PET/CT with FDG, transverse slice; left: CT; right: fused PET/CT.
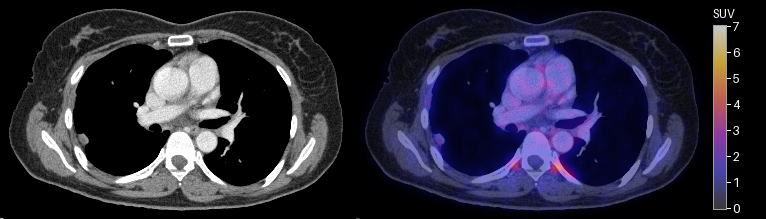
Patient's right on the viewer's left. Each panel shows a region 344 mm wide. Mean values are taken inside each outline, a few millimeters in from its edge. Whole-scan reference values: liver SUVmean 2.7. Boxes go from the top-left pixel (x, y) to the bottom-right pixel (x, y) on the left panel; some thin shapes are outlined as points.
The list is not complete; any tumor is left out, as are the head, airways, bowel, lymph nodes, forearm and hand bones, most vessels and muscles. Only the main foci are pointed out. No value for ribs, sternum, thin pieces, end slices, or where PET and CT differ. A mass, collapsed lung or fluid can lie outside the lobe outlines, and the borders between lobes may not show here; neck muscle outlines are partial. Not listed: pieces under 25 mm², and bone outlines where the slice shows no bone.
Chest.
Left lower lobe (205, 136) to (284, 184): SUVmean about 0.7, well below the liver. The right lower lobe is at (86, 128) to (168, 175), SUVmean about 0.6, well below the liver. Right middle lobe: (128, 102) to (136, 116) and (100, 110) to (113, 118). The left upper lobe is at (200, 40) to (290, 147), SUVmean about 0.5, well below the liver. Right upper lobe, (74, 45) to (170, 149), SUVmean about 0.5, well below the liver. Aorta (154, 66) to (187, 96) and (195, 131) to (216, 152): SUVmean about 1.8, below the liver. The main pulmonary artery is at (189, 59) to (216, 92), SUVmean about 1.6, below the liver. Pulmonary artery (140, 105) to (181, 125) and (223, 123) to (234, 138): SUVmean about 1.8, below the liver. The left deep back muscles are at (185, 174) to (216, 196), SUVmean about 1.1. The right deep back muscles are at (143, 173) to (174, 190), SUVmean about 1.1. Left scapula at (288, 139) to (314, 172). Right scapula: (42, 131) to (74, 170). Sternum at (168, 35) to (192, 45). Vertebrae (parts of two levels) at (166, 133) to (194, 170) and (171, 170) to (190, 179). Right ribs: (71, 68) to (82, 84) and (66, 110) to (71, 127) and (75, 148) to (88, 170) and outline (162, 150) (164, 151) (163, 160) (149, 174) (142, 178) (122, 181) (125, 177) (137, 173) (152, 163). The left ribs are at (277, 66) to (290, 85) and (291, 117) to (296, 138) and (195, 153) to (223, 185) and (262, 162) to (282, 187).